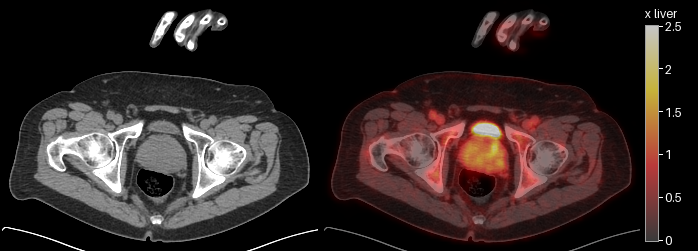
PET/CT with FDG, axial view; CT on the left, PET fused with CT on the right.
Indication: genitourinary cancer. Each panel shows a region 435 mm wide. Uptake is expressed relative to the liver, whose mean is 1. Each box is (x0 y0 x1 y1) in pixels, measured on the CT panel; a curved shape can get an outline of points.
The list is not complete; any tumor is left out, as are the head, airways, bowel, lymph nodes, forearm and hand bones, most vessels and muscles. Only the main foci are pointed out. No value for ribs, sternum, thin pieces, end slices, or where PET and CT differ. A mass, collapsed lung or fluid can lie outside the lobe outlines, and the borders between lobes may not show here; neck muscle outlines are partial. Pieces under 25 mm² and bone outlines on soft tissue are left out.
The slice passes through the pelvis.
The urinary bladder is at (148 120 179 133), peak over 2.5 x liver, where the scale ends. The left femoral artery is at (209 116 217 124). Right femoral artery at (106 111 113 118). The left femoral vein is at (200 119 209 128). Right femoral vein at (113 114 122 124). Left gluteus maximus, outline 271,176 275,177 275,186 264,196 182,226 172,227 169,224 169,220 175,213 198,202 216,199 232,190, mean uptake 0.2 times the liver's. The right gluteus maximus is at outline 41,167 77,178 101,194 133,207 139,213 141,222 129,223 51,187 41,181 39,177, mean uptake 0.3 times the liver's. Left gluteus medius at (257 173 264 178). Left iliopsoas (214 119 241 137): mean uptake 0.3 times the liver's. Right iliopsoas (81 112 105 127): mean uptake 0.3 times the liver's. The left hip bone around the acetabulum is at outline 182,125 204,133 213,140 214,143 207,144 204,150 204,164 224,177 222,182 197,197 193,197 198,178 197,151 194,144 185,138, mean uptake 0.8 times the liver's. Right acetabulum, superior pubic ramus and ischium outline 140,121 144,122 144,125 139,135 130,138 123,146 118,173 120,189 119,192 115,192 93,171 97,166 111,162 115,158 116,144 108,133 134,126: mean uptake 0.8 times the liver's. Coccyx or lowest sacrum: (151 216 160 222). The left femur is at (207 140 246 175), mean uptake 0.2 times the liver's. Right femur (47 133 112 170): mean uptake 0.3 times the liver's.